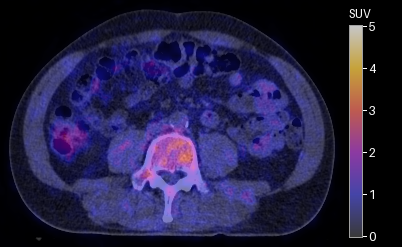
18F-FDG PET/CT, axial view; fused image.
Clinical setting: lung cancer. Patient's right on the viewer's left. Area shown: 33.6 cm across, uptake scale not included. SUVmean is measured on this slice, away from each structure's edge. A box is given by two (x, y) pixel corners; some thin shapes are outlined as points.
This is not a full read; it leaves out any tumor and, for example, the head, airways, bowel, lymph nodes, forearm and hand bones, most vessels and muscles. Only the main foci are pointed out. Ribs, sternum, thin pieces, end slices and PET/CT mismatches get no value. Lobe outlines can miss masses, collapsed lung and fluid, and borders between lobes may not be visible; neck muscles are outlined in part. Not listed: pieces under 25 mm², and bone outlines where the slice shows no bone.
Abdominal level.
On this slice:
- Aorta: (169, 111)-(188, 129); mean SUV 0.9
- IVC: (149, 124)-(165, 130)
- Left paraspinal muscles: (175, 187)-(249, 229); mean SUV 0.7
- Right paraspinal muscles: (86, 185)-(162, 226); mean SUV 0.7
- Left psoas muscle: (200, 133)-(236, 174); mean SUV 0.8
- Right psoas muscle: (107, 130)-(146, 170); mean SUV 1.0
- Vertebra: (131, 134)-(206, 222); mean SUV 2.1